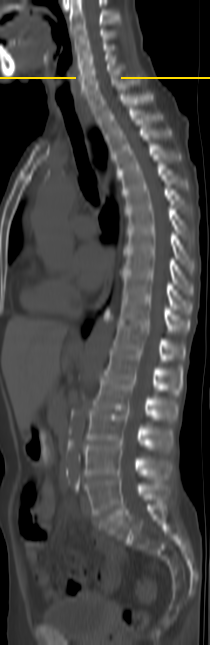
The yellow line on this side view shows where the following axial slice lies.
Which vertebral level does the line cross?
The line runs through the body of C6.
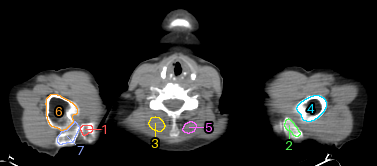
CT, axial slice, soft-tissue window.
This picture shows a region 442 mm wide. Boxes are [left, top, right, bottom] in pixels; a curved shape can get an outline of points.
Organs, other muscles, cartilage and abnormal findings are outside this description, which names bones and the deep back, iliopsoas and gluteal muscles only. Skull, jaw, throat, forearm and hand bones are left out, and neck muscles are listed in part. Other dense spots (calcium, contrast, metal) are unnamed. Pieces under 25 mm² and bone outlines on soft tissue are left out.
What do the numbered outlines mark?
1: right clavicle
2: left scapula
3: right deep back muscles (part)
4: left humerus
5: left deep back muscles (part)
6: right humerus
7: right scapula
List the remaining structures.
C6 vertebra: [148, 84, 197, 121]
Part of C7: [171, 124, 176, 135]